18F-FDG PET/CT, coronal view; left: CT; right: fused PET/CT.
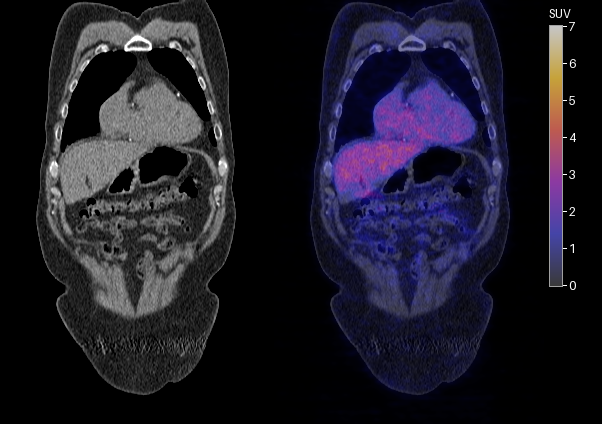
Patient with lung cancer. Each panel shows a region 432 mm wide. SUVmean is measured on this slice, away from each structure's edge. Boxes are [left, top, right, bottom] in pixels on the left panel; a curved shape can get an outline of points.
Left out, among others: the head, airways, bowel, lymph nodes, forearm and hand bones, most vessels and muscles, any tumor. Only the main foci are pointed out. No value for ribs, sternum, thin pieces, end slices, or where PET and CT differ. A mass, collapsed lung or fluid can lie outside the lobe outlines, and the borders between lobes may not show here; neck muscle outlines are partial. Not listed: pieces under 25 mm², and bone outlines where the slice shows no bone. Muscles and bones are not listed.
The plane lies in the front part of the trunk.
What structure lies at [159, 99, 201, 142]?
Myocardium, SUVmean 1.9.
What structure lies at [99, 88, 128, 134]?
Right atrium, SUVmean 2.1.
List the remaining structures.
Right ventricle: [122, 83, 175, 142]; SUVmean 2.1
Left ventricle: [170, 109, 196, 136]; SUVmean 2.0
Left upper lobe: outline 161,49 172,49 182,54 201,88 209,114 208,119 200,117 190,101 184,97 169,77 151,65 148,53 150,51 160,51 and [209, 129, 215, 143]; SUVmean 0.5
Stomach: [106, 146, 190, 194]; SUVmean 0.2
Liver: [60, 141, 151, 203]; SUVmean 2.5
Right middle lobe: [61, 92, 112, 149]; SUVmean 0.4
Right upper lobe: [70, 53, 135, 102]; SUVmean 0.4